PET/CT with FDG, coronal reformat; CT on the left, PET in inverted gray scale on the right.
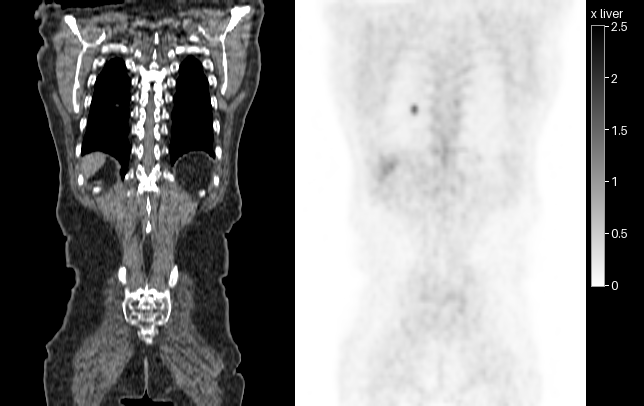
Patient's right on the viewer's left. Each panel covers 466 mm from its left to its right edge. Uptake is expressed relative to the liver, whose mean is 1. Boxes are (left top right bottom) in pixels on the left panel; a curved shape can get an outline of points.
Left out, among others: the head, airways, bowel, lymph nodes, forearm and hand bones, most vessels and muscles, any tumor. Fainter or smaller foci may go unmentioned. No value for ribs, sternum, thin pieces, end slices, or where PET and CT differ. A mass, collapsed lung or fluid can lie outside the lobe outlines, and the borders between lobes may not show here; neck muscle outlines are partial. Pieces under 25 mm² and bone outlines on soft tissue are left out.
The plane lies in the back part of the trunk.
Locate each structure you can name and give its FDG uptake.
The liver is at (82 153 105 177), mean uptake on this slice 0.8 times the whole liver's mean. Lower lobe of the left lung, (170 56 212 161), about 0.2 x liver. Lower lobe of the right lung (82 59 129 174): about 0.2 x liver. Left paraspinal muscles (152 184 191 289) and (158 28 175 68): about 0.3 x liver. Right paraspinal muscles (100 197 145 289) and (133 28 152 68): about 0.3 x liver. Left gluteus maximus (160 278 219 405): about 0.2 x liver. Right gluteus maximus, (74 281 132 405), about 0.3 x liver. The left iliac bone is at (169 265 176 286). Right iliac bone at (119 265 125 283). The sacrum and coccyx are at (122 284 170 343), about 0.4 x liver. The left scapula is at outline 237,6 240,9 241,6 247,6 247,11 246,15 242,15 232,30 229,30 224,37 226,83 224,93 222,93 221,87 224,83 223,47 219,40 207,40 206,36 202,36 202,31 205,31 208,37 218,37 219,34 223,34 229,24 232,9 236,9. Right scapula at outline 67,16 71,16 74,19 81,40 85,41 86,44 87,41 94,41 95,44 96,41 100,40 102,34 105,34 102,43 99,43 98,46 88,46 81,56 77,75 78,86 75,94 78,106 77,111 75,111 73,105 73,87 78,56 83,47 78,40 77,34 73,33 67,24. Vertebrae (parts of 12 levels) at (155 34 157 43) and (152 50 155 58) and (135 50 140 55) and (168 50 173 58) and (150 62 158 71) and (134 66 169 80) and (139 81 149 93) and (154 81 165 93) and (139 94 147 105) and (155 94 162 105) and (139 109 145 124) and (154 109 159 121) and (139 125 143 140) and (154 125 159 140) and (137 144 142 158) and (154 144 159 158) and (136 166 160 190) and (136 184 139 196) and (155 187 159 193) and (128 191 129 196) and (147 200 149 211) and (147 222 149 230). Right ribs: (102 44 126 52) and (93 59 103 68) and (126 59 135 71) and (88 75 94 86) and (133 78 138 83) and (133 94 138 99) and (85 97 90 108) and (132 106 138 118) and (80 119 85 130) and (132 125 136 133) and (76 144 80 155) and (133 147 136 152) and (125 172 132 180) and (78 175 82 183) and (93 187 101 193). Left ribs at (190 37 197 40) and (176 47 209 55) and (170 62 178 71) and (203 62 212 71) and (209 75 216 86) and (166 78 174 86) and (165 94 171 102) and (211 97 217 108) and (161 109 168 118) and (213 122 219 133) and (161 125 166 133) and (216 147 220 158) and (162 147 166 152) and (163 172 173 180) and (215 175 218 186) and (200 191 204 196).